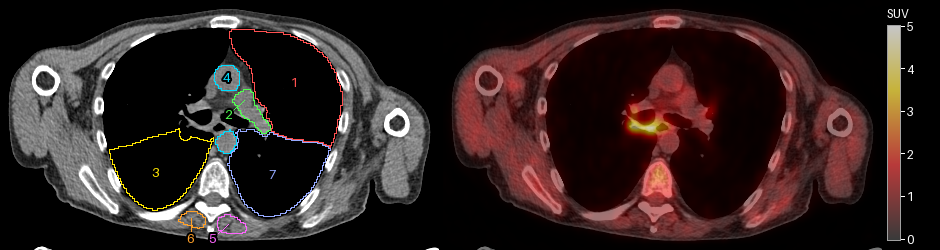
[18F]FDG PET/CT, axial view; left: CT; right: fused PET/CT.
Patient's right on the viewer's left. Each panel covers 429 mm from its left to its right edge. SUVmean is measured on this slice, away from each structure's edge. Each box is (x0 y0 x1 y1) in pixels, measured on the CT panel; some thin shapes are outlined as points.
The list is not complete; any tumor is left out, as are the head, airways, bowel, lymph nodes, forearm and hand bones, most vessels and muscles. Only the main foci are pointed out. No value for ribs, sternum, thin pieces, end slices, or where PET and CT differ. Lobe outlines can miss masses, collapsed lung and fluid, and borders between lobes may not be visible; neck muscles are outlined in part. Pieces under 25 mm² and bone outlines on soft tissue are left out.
Chest.
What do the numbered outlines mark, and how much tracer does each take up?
1: left upper lobe, SUVmean 0.2
2: pulmonary artery, SUVmean 1.1
3: right lower lobe, SUVmean 0.3
4: aorta, SUVmean 1.1
5: left deep back muscles, SUVmean 0.9
6: right deep back muscles, SUVmean 0.9
7: left lower lobe, SUVmean 0.3
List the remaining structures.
Right upper lobe: (103 29 226 148); SUVmean 0.2
Left humerus: (384 108 409 136); SUVmean 0.6
Right humerus: (32 65 59 95); SUVmean 0.7
Left scapula: (304 216 318 226)
Right scapula: outline 84,164 106,195 117,205 116,212 103,204 83,182 79,170; SUVmean 1.4
Sternum: (210 16 239 27)
Vertebrae (parts of two levels): (198 159 228 196) and (195 203 230 221) and (207 225 213 232); SUVmean 2.1
Right ribs: (130 34 153 47) and (101 63 114 79) and (95 97 103 113) and (97 131 105 150) and (109 169 120 192) and (141 203 187 219)
Left ribs: (294 31 316 45) and (337 71 348 90) and (338 112 347 131) and (326 151 336 171) and (298 189 317 213)
A focus of increased uptake lies in the chest, near the midline, next to the right lower lobe, at (184 117 224 134); peak SUV 4.6 in this picture.